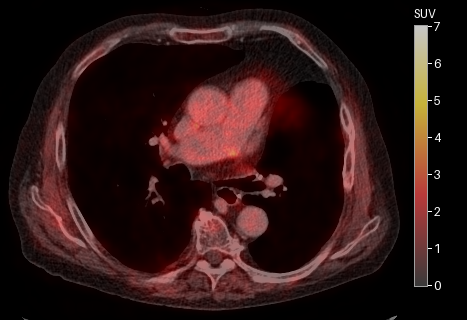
[18F]FDG PET/CT, transverse slice; PET fused with CT.
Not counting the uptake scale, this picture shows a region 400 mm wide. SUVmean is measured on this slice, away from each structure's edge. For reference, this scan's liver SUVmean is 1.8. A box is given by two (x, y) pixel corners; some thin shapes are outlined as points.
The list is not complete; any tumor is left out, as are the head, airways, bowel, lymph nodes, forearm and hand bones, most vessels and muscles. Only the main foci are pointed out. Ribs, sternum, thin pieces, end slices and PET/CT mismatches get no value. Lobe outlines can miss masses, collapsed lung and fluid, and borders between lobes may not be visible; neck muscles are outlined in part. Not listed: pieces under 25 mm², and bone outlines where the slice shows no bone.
Thoracic level.
Left lower lobe (244, 167)-(341, 271): SUVmean 0.3, well below the liver. Right lower lobe (68, 142)-(209, 271): SUVmean 0.3, well below the liver. Left upper lobe (257, 82)-(343, 195): SUVmean 0.3, well below the liver. The right upper lobe is at (70, 44)-(243, 166), SUVmean 0.3, well below the liver. Aorta (187, 87)-(226, 124) and (236, 205)-(267, 237): SUVmean 1.7, similar to the liver. The pulmonary artery is at (168, 81)-(263, 163), SUVmean 1.9, similar to the liver. Left deep back muscles, (221, 273)-(256, 292), SUVmean 1.1. The right deep back muscles are at (176, 273)-(207, 291), SUVmean 0.8. Left scapula at outline (376, 217) (378, 224) (373, 231) (361, 238) (346, 253) (332, 256) (353, 241) (365, 225). Right scapula at outline (33, 187) (37, 189) (39, 199) (60, 217) (66, 231) (79, 239) (83, 245) (67, 237) (56, 218) (35, 203) (32, 198). Sternum at (173, 26)-(230, 42). Vertebrae (parts of two levels), (196, 215)-(233, 254) and (222, 259)-(232, 264) and outline (197, 262) (210, 268) (224, 267) (233, 262) (235, 266) (229, 271) (225, 271) (213, 287) (210, 276) (194, 267), SUVmean 1.2. The right ribs are at (73, 51)-(104, 77) and (56, 127)-(64, 170) and outline (70, 201) (83, 216) (92, 233) (95, 242) (93, 244) (104, 257) (94, 251) (80, 232) (68, 206) and (148, 268)-(185, 282). Left ribs at outline (293, 33) (297, 34) (317, 54) (326, 64) (326, 69) (319, 66) (306, 52) (290, 40) and (341, 104)-(353, 135) and (342, 145)-(353, 190) and outline (241, 247) (240, 259) (267, 273) (295, 272) (315, 261) (325, 250) (327, 252) (303, 277) (261, 282) (254, 280) (234, 261) (233, 256).